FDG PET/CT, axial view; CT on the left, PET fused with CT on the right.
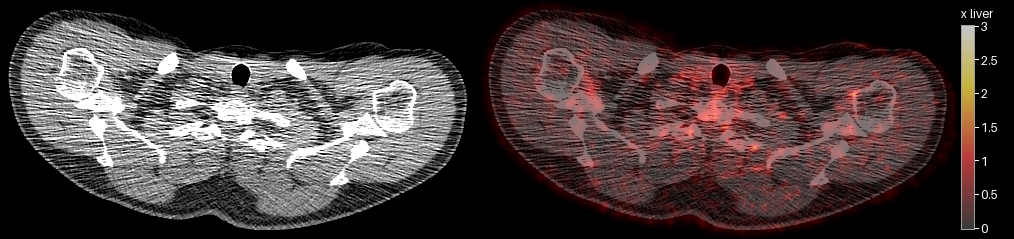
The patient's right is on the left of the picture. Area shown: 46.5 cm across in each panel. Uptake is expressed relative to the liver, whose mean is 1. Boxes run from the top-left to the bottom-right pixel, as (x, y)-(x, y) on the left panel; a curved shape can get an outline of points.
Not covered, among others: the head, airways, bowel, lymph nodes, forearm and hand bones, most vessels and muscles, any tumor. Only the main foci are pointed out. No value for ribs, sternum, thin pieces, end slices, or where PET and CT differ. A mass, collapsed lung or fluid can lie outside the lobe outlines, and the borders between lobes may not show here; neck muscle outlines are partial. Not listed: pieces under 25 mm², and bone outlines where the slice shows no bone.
Level of the thoracic inlet.
Left thyroid lobe at (238, 59)-(261, 86). Right thyroid lobe: (219, 59)-(237, 80). The left deep back muscles are at (233, 146)-(260, 177), mean uptake 0.3 times the liver's. Right deep back muscles (193, 140)-(221, 171): mean uptake 0.3 times the liver's. Left clavicle at (286, 59)-(305, 80). Right clavicle at (157, 54)-(178, 74). Left humerus, (372, 80)-(416, 132), mean uptake 0.2 times the liver's. The right humerus is at (56, 48)-(103, 101), mean uptake 0.2 times the liver's. Left scapula, outline (367, 112) (386, 133) (369, 136) (366, 139) (367, 153) (359, 158) (350, 163) (349, 151) (341, 143) (330, 145) (327, 148) (331, 150) (316, 151) (319, 155) (296, 154) (335, 142) (344, 135) (339, 124) (346, 116) (356, 118) and (330, 169)-(347, 184), mean uptake 0.4 times the liver's. The right scapula is at outline (97, 89) (106, 94) (118, 91) (124, 107) (115, 117) (130, 130) (112, 129) (105, 133) (103, 142) (112, 166) (98, 160) (103, 144) (90, 129) (88, 122) (92, 113) (74, 103) and (132, 130)-(157, 148), mean uptake 0.4 times the liver's. Vertebrae (parts of two levels) (218, 100)-(250, 123) and (194, 124)-(220, 139) and (241, 131)-(252, 136) and (241, 132)-(253, 140) and (250, 138)-(264, 151): mean uptake 0.9 times the liver's. Right ribs at (176, 99)-(197, 108) and (170, 122)-(204, 136). Left ribs: (253, 109)-(287, 126) and (263, 136)-(283, 147).